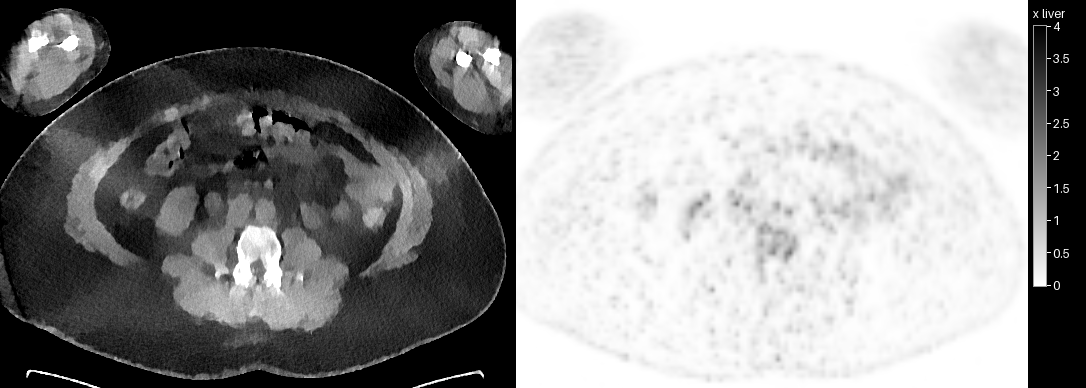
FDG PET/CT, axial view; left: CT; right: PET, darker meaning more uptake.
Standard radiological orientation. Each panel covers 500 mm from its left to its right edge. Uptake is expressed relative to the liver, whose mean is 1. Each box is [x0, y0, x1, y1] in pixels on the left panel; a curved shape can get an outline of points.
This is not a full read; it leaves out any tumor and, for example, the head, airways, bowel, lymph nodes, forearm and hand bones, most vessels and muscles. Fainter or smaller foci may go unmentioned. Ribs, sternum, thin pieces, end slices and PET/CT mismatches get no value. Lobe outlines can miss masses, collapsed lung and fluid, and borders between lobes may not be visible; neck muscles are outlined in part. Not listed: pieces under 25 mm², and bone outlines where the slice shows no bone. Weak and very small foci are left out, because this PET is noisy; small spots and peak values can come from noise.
The slice passes through the abdomen.
[{"structure": "right kidney", "location": "[156, 186, 197, 234]"}, {"structure": "aorta", "location": "[255, 200, 275, 222]", "uptake": "about 0.7 x liver"}, {"structure": "IVC", "location": "[229, 213, 246, 225]"}, {"structure": "left paraspinal muscles", "location": "[264, 276, 336, 326]", "uptake": "about 0.2 x liver"}, {"structure": "right paraspinal muscles", "location": "[178, 276, 253, 323]", "uptake": "about 0.2 x liver"}, {"structure": "left psoas muscle", "location": "[283, 228, 317, 267]", "uptake": "about 0.2 x liver"}, {"structure": "right psoas muscle", "location": "[192, 225, 233, 266]", "uptake": "about 0.2 x liver"}, {"structure": "vertebra", "location": "outline 250,226 274,233 280,246 278,268 282,272 300,272 303,280 282,275 278,289 271,278 264,277 269,266 261,260 250,262 248,271 251,277 244,277 238,283 229,274 216,277 218,267 235,268 239,260 236,249 239,238", "uptake": "about 0.9 x liver"}]